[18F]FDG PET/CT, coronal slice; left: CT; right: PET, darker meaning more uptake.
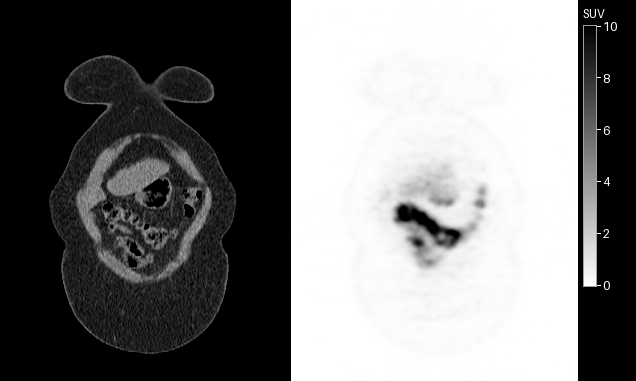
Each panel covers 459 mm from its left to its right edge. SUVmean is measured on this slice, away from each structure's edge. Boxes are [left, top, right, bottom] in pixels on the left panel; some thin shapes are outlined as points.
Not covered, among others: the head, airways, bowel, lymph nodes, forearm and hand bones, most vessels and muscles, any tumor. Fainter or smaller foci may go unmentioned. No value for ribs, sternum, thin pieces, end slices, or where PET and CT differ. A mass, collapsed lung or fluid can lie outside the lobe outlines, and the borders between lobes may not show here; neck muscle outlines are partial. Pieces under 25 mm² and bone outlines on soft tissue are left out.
The plane lies in the front part of the trunk.
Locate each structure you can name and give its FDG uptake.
| Structure | Location | Uptake |
|---|---|---|
| liver | [107, 156, 169, 194] and [79, 176, 106, 207] | SUVmean 1.8 |
| stomach | [135, 176, 171, 209] | SUVmean 2.6; within 1 cm of its outline or inside it: peak SUV 5.1 in this picture |
There is also increased uptake at [185, 201, 191, 205] and [133, 261, 141, 264] (highest among them: peak SUV 5.3 in this picture), outside the named organs. Uptake is also increased at [103, 203, 172, 254] (peak above SUV 10, the top of the scale).